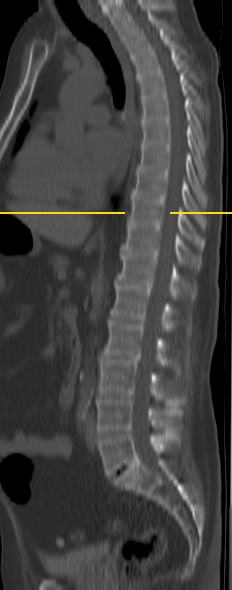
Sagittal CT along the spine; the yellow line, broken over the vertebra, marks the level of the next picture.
The line runs through the body of T10.
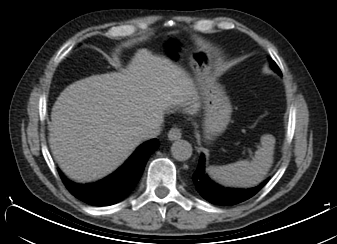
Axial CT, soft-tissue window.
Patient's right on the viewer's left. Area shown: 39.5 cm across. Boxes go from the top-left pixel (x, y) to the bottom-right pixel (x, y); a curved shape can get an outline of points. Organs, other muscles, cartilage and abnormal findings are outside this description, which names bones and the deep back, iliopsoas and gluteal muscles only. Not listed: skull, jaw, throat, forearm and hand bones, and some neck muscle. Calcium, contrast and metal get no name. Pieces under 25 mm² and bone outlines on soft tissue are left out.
The part of T9 is at (159, 207) to (165, 216). T10 vertebra: (132, 158) to (190, 209). Left 7th rib: (271, 53) to (283, 71). Left 8th rib: (287, 110) to (294, 141). Left 9th rib: (259, 167) to (284, 199). The left 10th rib is at (195, 199) to (219, 211). Right 7th rib: (55, 45) to (70, 61). Right 8th rib at (40, 97) to (44, 119). The right 9th rib is at (42, 148) to (55, 175). The right 10th rib is at (84, 202) to (125, 213). Left deep back muscles at (167, 205) to (212, 226). The right deep back muscles are at (121, 204) to (159, 225).